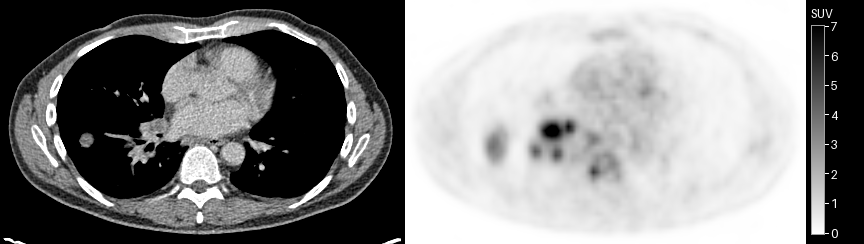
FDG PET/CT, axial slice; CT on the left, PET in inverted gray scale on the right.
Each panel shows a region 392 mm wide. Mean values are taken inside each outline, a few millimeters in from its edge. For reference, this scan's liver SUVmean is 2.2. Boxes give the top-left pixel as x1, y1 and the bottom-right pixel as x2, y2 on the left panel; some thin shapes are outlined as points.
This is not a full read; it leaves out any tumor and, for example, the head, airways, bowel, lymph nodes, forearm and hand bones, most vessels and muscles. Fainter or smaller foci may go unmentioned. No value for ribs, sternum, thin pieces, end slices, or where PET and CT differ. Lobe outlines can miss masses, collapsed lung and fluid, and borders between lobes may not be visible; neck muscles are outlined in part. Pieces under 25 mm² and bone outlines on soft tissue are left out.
The slice passes through the chest.
Structures:
- Left lower lobe: x1=230 y1=115 x2=343 y2=196; SUVmean about 0.5, well below the liver
- Right lower lobe: x1=58 y1=109 x2=131 y2=190 and x1=121 y1=167 x2=159 y2=189; SUVmean about 0.5, well below the liver
- Right middle lobe: x1=56 y1=38 x2=180 y2=117; SUVmean about 0.3, well below the liver
- Left upper lobe: x1=226 y1=30 x2=345 y2=125; SUVmean about 0.3, well below the liver
- Right upper lobe: outline 132,35 170,44 196,43 197,46 181,57 171,49 149,48 124,39
- Myocardium: x1=237 y1=74 x2=277 y2=114; SUVmean about 1.4, below the liver
- Left atrium: x1=175 y1=98 x2=248 y2=136; SUVmean about 1.6, below the liver
- Right atrium: x1=161 y1=60 x2=191 y2=103; SUVmean about 1.7, below the liver
- Right ventricle: x1=209 y1=46 x2=257 y2=80; SUVmean about 1.4, below the liver
- Aorta: x1=192 y1=72 x2=226 y2=99 and x1=221 y1=141 x2=245 y2=165; SUVmean about 1.8, below the liver
- Left deep back muscles: x1=206 y1=201 x2=254 y2=222; SUVmean about 0.9
- Right deep back muscles: x1=150 y1=200 x2=194 y2=222; SUVmean about 0.8
- Left scapula: x1=348 y1=135 x2=368 y2=165
- Right scapula: x1=32 y1=126 x2=57 y2=165
- Sternum: x1=184 y1=26 x2=224 y2=42
- Vertebrae (parts of two levels): x1=181 y1=147 x2=219 y2=183 and x1=178 y1=189 x2=222 y2=206 and x1=197 y1=212 x2=202 y2=222; SUVmean about 2.9
- Right ribs: x1=78 y1=38 x2=108 y2=56 and x1=50 y1=77 x2=62 y2=97 and x1=47 y1=104 x2=55 y2=125 and x1=55 y1=137 x2=65 y2=160 and x1=78 y1=180 x2=112 y2=205 and x1=160 y1=187 x2=178 y2=198
- Left ribs: x1=284 y1=27 x2=316 y2=45 and x1=337 y1=64 x2=348 y2=86 and x1=347 y1=103 x2=354 y2=123 and x1=341 y1=135 x2=351 y2=157 and x1=289 y1=177 x2=329 y2=207
There is a focus of increased uptake in the chest, right of the midline (peak over SUV 7, where the scale ends), at x1=134 y1=119 x2=171 y2=160. A focus of increased uptake lies in the chest, right of the midline, next to the right lower lobe, at x1=126 y1=145 x2=136 y2=157; peak SUV 4.5 in this picture. There is a focus of increased uptake in the right lung field (peak SUV 3.8 in this picture), at x1=83 y1=136 x2=95 y2=155. A focus of increased uptake lies in the chest, near the midline, next to the left atrium, at x1=184 y1=138 x2=193 y2=144; peak SUV 3.7 in this picture.